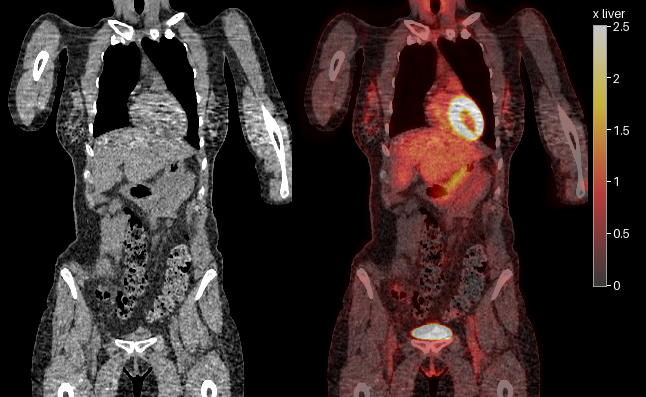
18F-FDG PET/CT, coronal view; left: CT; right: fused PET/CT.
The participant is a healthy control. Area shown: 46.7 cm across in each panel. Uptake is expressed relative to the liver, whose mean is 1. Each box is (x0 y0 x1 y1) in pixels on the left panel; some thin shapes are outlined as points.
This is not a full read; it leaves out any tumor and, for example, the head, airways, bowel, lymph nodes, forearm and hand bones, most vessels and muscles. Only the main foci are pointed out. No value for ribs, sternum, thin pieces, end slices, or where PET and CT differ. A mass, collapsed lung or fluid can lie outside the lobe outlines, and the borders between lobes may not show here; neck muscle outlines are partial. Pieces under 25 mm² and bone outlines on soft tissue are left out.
The plane lies in the front part of the trunk.
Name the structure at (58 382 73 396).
Right femur, mean uptake 0.1 times the liver's.
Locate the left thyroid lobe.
At (143 0 148 12).
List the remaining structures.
Left clavicle: (166 13 182 25) and (151 29 157 39)
Right ribs: (111 35 118 44) and (101 51 103 58) and (96 78 98 87) and (92 101 95 112) and (88 125 91 132) and (86 145 91 154) and (84 171 87 176)
Right gluteus medius: (54 293 62 318)
Right clavicle: (109 21 132 40); mean uptake 0.6 times the liver's
Left iliopsoas: (177 280 200 351); mean uptake 0.3 times the liver's
Right thyroid lobe: (128 0 137 18)
Left pubic bone: (135 337 155 354); mean uptake 0.7 times the liver's
Stomach: (121 160 184 204); mean uptake 0.9 times the liver's
Right atrium: (129 88 134 99)
Liver: (92 130 190 192); mean uptake on this slice 1.0 times the whole liver's mean
Left gluteus medius: (206 286 219 318); mean uptake 0.2 times the liver's
Left gluteus minimus: (200 287 211 314); mean uptake 0.2 times the liver's
Myocardium: outline 165,98 172,98 181,105 186,116 187,125 183,134 179,137 169,134 159,121 158,104; peak above 2.5 times the liver's mean, the top of the scale
Right middle lobe: (93 89 131 137); mean uptake 0.1 times the liver's
Right pubic bone near the pubic tubercle: (115 340 133 354); mean uptake 0.6 times the liver's
Left ilium: outline 210,268 214,270 215,274 196,299 205,272; mean uptake 0.4 times the liver's
Left ventricle: (165 105 183 134); mean uptake 1.6 times the liver's
Right ilium: outline 64,267 70,272 72,277 76,298 74,298 71,289 60,274 60,271; mean uptake 0.4 times the liver's
Right ventricle: (131 79 170 134); mean uptake 1.1 times the liver's
Right upper lobe: (99 45 139 91); mean uptake 0.1 times the liver's
Urinary bladder: (124 331 150 339); peak above 2.5 times the liver's mean, the top of the scale
Left humerus: outline 262,104 276,123 281,135 284,172 287,183 286,197 280,195 282,168 266,128; mean uptake 0.2 times the liver's
Left upper lobe: outline 144,40 155,44 159,44 162,40 175,40 185,50 187,65 192,73 192,88 196,103 197,147 188,143 188,116 182,105 167,87 162,75 144,52 141,46 141,42; mean uptake 0.1 times the liver's
Left ribs: (165 29 174 37) and (183 44 187 50) and (193 69 195 77) and (196 92 199 102) and (198 117 201 125) and (199 138 203 145) and (202 158 205 167) and (199 186 203 194)
Pulmonary artery: (153 73 162 81)
Right iliopsoas: (76 294 91 343); mean uptake 0.3 times the liver's
Right gluteus minimus: (63 283 71 311)
Left femur: (201 379 215 396); mean uptake 0.2 times the liver's
Left external iliac or femoral vein: (169 324 176 343)
Right humerus: (33 50 47 81); mean uptake 0.2 times the liver's
Left external iliac or femoral artery: (172 316 176 330)
Right external iliac or femoral artery: (91 324 96 345)
Right femoral vein: (94 333 100 345)
Increased uptake in or close to the urinary bladder lies at (116 324 154 339); peak above 2.5 times the liver's mean, the top of the scale. The bladder's uptake reaches beyond its CT outline.